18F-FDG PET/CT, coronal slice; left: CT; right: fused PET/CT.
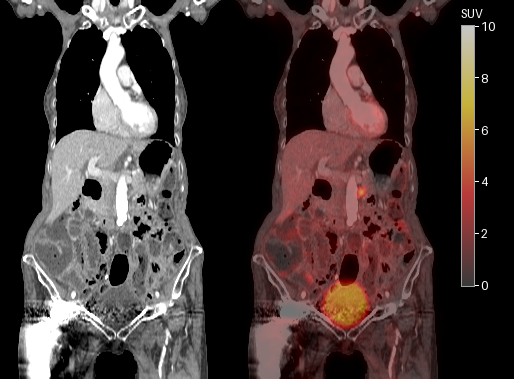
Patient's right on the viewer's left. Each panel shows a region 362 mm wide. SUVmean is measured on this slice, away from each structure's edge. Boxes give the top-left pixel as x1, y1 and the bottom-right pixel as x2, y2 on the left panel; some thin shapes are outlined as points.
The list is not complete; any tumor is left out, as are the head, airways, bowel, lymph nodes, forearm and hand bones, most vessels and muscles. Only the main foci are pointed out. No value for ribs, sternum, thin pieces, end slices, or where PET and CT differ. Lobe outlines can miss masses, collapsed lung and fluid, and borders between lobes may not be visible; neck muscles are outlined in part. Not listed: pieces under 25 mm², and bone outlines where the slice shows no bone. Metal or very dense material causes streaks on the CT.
The plane lies in the front part of the trunk.
[{"structure": "urinary bladder", "location": "x1=97 y1=311 x2=133 y2=324", "uptake": "peak SUV 6.2 in this picture"}, {"structure": "liver", "location": "outline 78,129 86,129 93,133 122,139 129,143 147,143 140,151 134,151 128,145 121,155 110,166 105,168 99,166 98,157 95,155 90,157 80,169 83,183 77,196 50,222 47,218 53,204 51,182 54,150 62,137", "uptake": "SUVmean 1.7"}, {"structure": "left lower lobe", "location": "x1=151 y1=109 x2=173 y2=145", "uptake": "SUVmean 0.4, well below the liver"}, {"structure": "right lower lobe", "location": "x1=56 y1=116 x2=93 y2=142", "uptake": "SUVmean 0.4, well below the liver"}, {"structure": "right middle lobe", "location": "x1=56 y1=81 x2=98 y2=119", "uptake": "SUVmean 0.3, well below the liver"}, {"structure": "left upper lobe", "location": "x1=120 y1=26 x2=173 y2=119", "uptake": "SUVmean 0.3, well below the liver"}, {"structure": "right upper lobe", "location": "x1=57 y1=26 x2=105 y2=82", "uptake": "SUVmean 0.3, well below the liver"}, {"structure": "pancreas", "location": "x1=132 y1=171 x2=144 y2=190 and x1=98 y1=201 x2=102 y2=204", "uptake": "SUVmean 1.2, below the liver"}, {"structure": "stomach", "location": "x1=137 y1=141 x2=171 y2=196", "uptake": "SUVmean 0.3, well below the liver"}, {"structure": "myocardium", "location": "outline 134,99 142,99 149,103 156,114 154,132 146,138 131,136 120,125 120,111 122,111 128,127 136,133 146,133 151,128 151,113 149,109", "uptake": "SUVmean 2.0, above the liver"}, {"structure": "right atrium", "location": "x1=90 y1=86 x2=117 y2=128", "uptake": "SUVmean 1.4, below the liver"}, {"structure": "left ventricle", "location": "x1=120 y1=99 x2=150 y2=132", "uptake": "SUVmean 1.9, similar to the liver"}, {"structure": "right ventricle", "location": "x1=106 y1=116 x2=126 y2=136", "uptake": "SUVmean 1.7, similar to the liver"}, {"structure": "aorta", "location": "x1=99 y1=47 x2=128 y2=104 and x1=116 y1=176 x2=126 y2=222", "uptake": "SUVmean 1.5, similar to the liver"}, {"structure": "left external iliac or femoral artery", "location": "x1=155 y1=291 x2=158 y2=297"}, {"structure": "right external iliac or femoral artery", "location": "x1=71 y1=291 x2=75 y2=297"}, {"structure": "left external iliac or femoral vein", "location": "x1=153 y1=296 x2=157 y2=303"}, {"structure": "inferior vena cava", "location": "x1=104 y1=176 x2=112 y2=198"}, {"structure": "portal and splenic vein", "location": "x1=88 y1=156 x2=102 y2=175 and x1=131 y1=171 x2=135 y2=175", "uptake": "SUVmean 1.5, similar to the liver"}, {"structure": "pulmonary artery", "location": "x1=117 y1=66 x2=132 y2=85", "uptake": "SUVmean 1.6, similar to the liver"}, {"structure": "left gluteus medius", "location": "x1=196 y1=283 x2=198 y2=288"}, {"structure": "right gluteus medius", "location": "x1=27 y1=283 x2=30 y2=297"}, {"structure": "left gluteus minimus", "location": "x1=186 y1=263 x2=197 y2=294", "uptake": "SUVmean 0.8"}, {"structure": "right gluteus minimus", "location": "x1=29 y1=268 x2=42 y2=301", "uptake": "SUVmean 0.7"}, {"structure": "left iliopsoas", "location": "outline 184,257 185,262 178,270 172,283 171,294 169,295 171,305 169,305 164,301 161,291 and x1=169 y1=313 x2=181 y2=329", "uptake": "SUVmean 0.7"}, {"structure": "right iliopsoas", "location": "outline 50,278 53,278 57,283 64,287 67,293 66,297 64,297 63,299 60,297 54,283", "uptake": "SUVmean 1.0"}, {"structure": "left acetabulum and pubic bone", "location": "outline 156,302 163,302 165,306 163,312 148,320 141,320 127,334 124,340 118,339 117,334 120,328 128,325 146,306 152,306", "uptake": "SUVmean 0.9"}, {"structure": "left ilium", "location": "outline 192,246 199,246 201,252 191,259 187,275 182,281 180,294 177,297 172,297 173,285 188,258", "uptake": "SUVmean 0.8"}, {"structure": "right hip bone", "location": "outline 27,253 32,255 36,264 54,285 61,300 65,302 67,300 75,300 78,304 81,304 86,310 98,317 104,325 112,328 115,334 114,339 108,339 100,329 80,316 73,316 66,322 55,322 50,312 48,302 51,296 47,287 38,279 35,268 23,260 24,255", "uptake": "SUVmean 0.6"}, {"structure": "left clavicle", "location": "x1=123 y1=6 x2=144 y2=27", "uptake": "SUVmean 0.7"}, {"structure": "right clavicle", "location": "x1=82 y1=6 x2=97 y2=20 and x1=100 y1=19 x2=106 y2=25"}, {"structure": "right femur", "location": "x1=49 y1=304 x2=67 y2=322 and x1=36 y1=358 x2=48 y2=378 and x1=32 y1=328 x2=41 y2=335", "uptake": "SUVmean 0.3"}, {"structure": "left humerus", "location": "x1=193 y1=0 x2=204 y2=5"}, {"structure": "right humerus", "location": "x1=21 y1=0 x2=31 y2=3"}, {"structure": "right ribs", "location": "x1=79 y1=21 x2=89 y2=29 and x1=67 y1=41 x2=69 y2=46 and x1=57 y1=62 x2=59 y2=68 and x1=54 y1=79 x2=56 y2=85 and x1=53 y1=99 x2=56 y2=106 and x1=53 y1=118 x2=56 y2=127 and x1=51 y1=139 x2=55 y2=149 and x1=48 y1=163 x2=50 y2=172"}, {"structure": "left ribs", "location": "x1=141 y1=21 x2=151 y2=27 and x1=161 y1=39 x2=163 y2=46 and x1=172 y1=60 x2=173 y2=68 and x1=175 y1=96 x2=177 y2=104 and x1=174 y1=113 x2=177 y2=125 and x1=174 y1=135 x2=178 y2=145 and x1=179 y1=161 x2=182 y2=173"}]
Increased uptake in or close to the urinary bladder lies at x1=93 y1=289 x2=136 y2=325; peak SUV 6.2 in this picture.
There is also increased uptake at x1=101 y1=281 x2=130 y2=290 and x1=128 y1=188 x2=133 y2=194 (highest among them: peak SUV 6.0 in this picture).